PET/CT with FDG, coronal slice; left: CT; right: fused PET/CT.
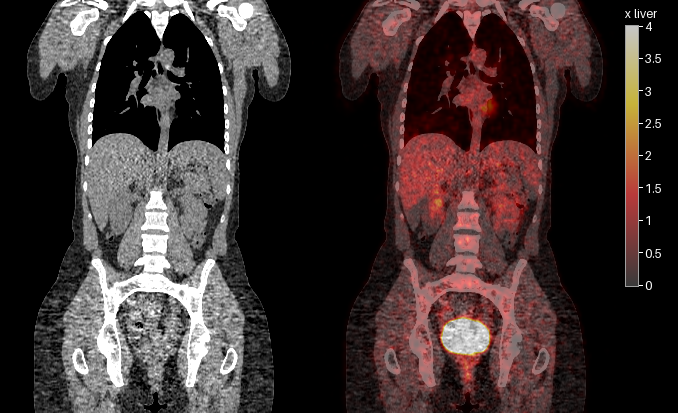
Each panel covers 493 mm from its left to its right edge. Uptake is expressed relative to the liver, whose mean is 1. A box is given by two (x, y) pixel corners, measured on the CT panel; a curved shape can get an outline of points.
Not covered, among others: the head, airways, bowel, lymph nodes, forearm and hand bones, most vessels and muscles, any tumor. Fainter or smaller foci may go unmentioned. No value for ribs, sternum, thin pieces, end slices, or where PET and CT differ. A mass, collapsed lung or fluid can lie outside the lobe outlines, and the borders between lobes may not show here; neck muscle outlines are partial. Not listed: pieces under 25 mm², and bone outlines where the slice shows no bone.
The plane lies in the middle of the trunk.
Structures:
- Left adrenal gland: (170, 165)-(171, 172)
- Right kidney: (109, 189)-(127, 235)
- Liver: (87, 135)-(149, 230); here 1.0 times the whole liver's mean
- Left lower lobe: (168, 89)-(223, 151); mean uptake 0.3 times the liver's
- Right lower lobe: (92, 91)-(158, 151); mean uptake 0.3 times the liver's
- Right middle lobe: (95, 83)-(129, 93)
- Left upper lobe: (163, 16)-(222, 97); mean uptake 0.3 times the liver's
- Right upper lobe: (97, 13)-(159, 87); mean uptake 0.3 times the liver's
- Pancreas: (188, 174)-(204, 191); mean uptake 0.4 times the liver's
- Spleen: (186, 142)-(226, 200); mean uptake 0.7 times the liver's
- Stomach: (170, 145)-(190, 167); mean uptake 1.0 times the liver's
- Left atrium: (147, 86)-(168, 106)
- Aorta: (156, 113)-(169, 176) and (163, 51)-(173, 69); mean uptake 0.9 times the liver's
- Inferior vena cava: (136, 161)-(148, 189)
- Pulmonary artery: (174, 69)-(183, 75)
- Left gluteus maximus: (220, 385)-(237, 412) and (235, 325)-(240, 346); mean uptake 0.3 times the liver's
- Right gluteus maximus: (68, 372)-(91, 412) and (64, 325)-(73, 352); mean uptake 0.3 times the liver's
- Left gluteus medius: (206, 268)-(240, 346); mean uptake 0.4 times the liver's
- Right gluteus medius: (65, 267)-(97, 346); mean uptake 0.4 times the liver's
- Left gluteus minimus: (208, 321)-(221, 342)
- Right gluteus minimus: (94, 324)-(99, 336) and (100, 308)-(102, 318)
- Left psoas: (167, 202)-(191, 271); mean uptake 0.3 times the liver's
- Left iliopsoas: (189, 268)-(199, 282)
- Right psoas: (117, 206)-(143, 266); mean uptake 0.3 times the liver's
- Right iliacus: (103, 262)-(116, 282)
- Left ilium, acetabulum and ischium: (183, 258)-(214, 387); mean uptake 0.7 times the liver's
- Right ilium, acetabulum and ischium: (91, 258)-(122, 386); mean uptake 0.7 times the liver's
- Sacrum: (115, 272)-(186, 302); mean uptake 1.0 times the liver's
- Left clavicle: (207, 0)-(231, 8)
- Right clavicle: (82, 0)-(107, 9); mean uptake 0.4 times the liver's
- Left femur: (220, 347)-(236, 374); mean uptake 0.3 times the liver's
- Right femur: (72, 349)-(87, 374); mean uptake 0.2 times the liver's
- Left humerus: (238, 0)-(252, 20)
- Left scapula: (218, 3)-(245, 30); mean uptake 0.6 times the liver's
- Right scapula: (70, 6)-(98, 36) and (62, 0)-(79, 6); mean uptake 0.6 times the liver's
- Vertebrae (parts of 7 levels): (136, 0)-(153, 5) and (164, 0)-(182, 5) and (152, 12)-(167, 24) and (154, 26)-(165, 37) and (145, 192)-(165, 208) and (142, 212)-(168, 230) and (142, 234)-(167, 252) and (134, 256)-(168, 271); mean uptake 1.0 times the liver's
- Right ribs: (123, 1)-(135, 21) and (145, 10)-(149, 17) and (103, 37)-(110, 44) and (96, 63)-(99, 71) and (92, 83)-(95, 91) and (90, 100)-(93, 106) and (88, 113)-(92, 121) and (87, 126)-(91, 132) and (87, 139)-(90, 148) and (86, 157)-(87, 163) and (84, 183)-(85, 189)
- Left ribs: (184, 1)-(193, 20) and (170, 9)-(177, 15) and (206, 38)-(212, 44) and (218, 63)-(221, 72) and (222, 86)-(226, 94) and (224, 105)-(226, 112) and (225, 120)-(228, 128) and (225, 132)-(228, 140) and (225, 144)-(228, 153) and (227, 160)-(228, 169) and (227, 186)-(229, 194) and (221, 215)-(224, 222)
On PET there is increased uptake at (123, 199)-(127, 205), in or next to the right kidney (peak uptake 2.3 times the liver's mean).
There is also increased uptake at (128, 318)-(177, 355) (peak above 4 times the liver's mean, the top of the scale).